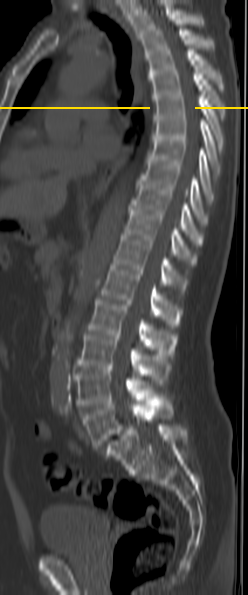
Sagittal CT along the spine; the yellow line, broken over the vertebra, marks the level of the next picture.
The slice is at T6.
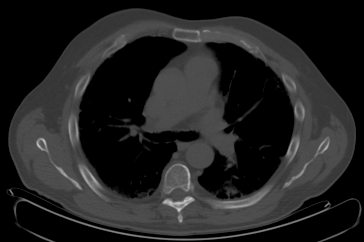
CT, axial slice, bone window.
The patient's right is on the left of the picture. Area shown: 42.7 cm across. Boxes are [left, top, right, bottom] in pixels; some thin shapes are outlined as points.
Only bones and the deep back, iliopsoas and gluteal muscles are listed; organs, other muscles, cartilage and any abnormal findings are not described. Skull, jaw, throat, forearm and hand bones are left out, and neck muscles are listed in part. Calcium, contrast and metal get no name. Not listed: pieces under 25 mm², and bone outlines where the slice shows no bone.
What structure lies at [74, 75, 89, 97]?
Right 4th rib.
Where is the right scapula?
Outline 39,138 45,140 52,161 70,178 76,181 80,188 63,175 52,163 48,154 37,146 36,141.
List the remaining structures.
Right 5th rib: [68, 116, 77, 146]
Left scapula: outline 327,137 329,140 327,148 315,156 307,164 303,172 285,186 285,183 299,173 304,165 314,157 320,143
Right deep back muscles: [145, 206, 175, 220]
Left deep back muscles: [184, 203, 214, 219]
Left 5th rib: [295, 104, 304, 121]
Left 7th rib: outline 267,187 268,191 260,199 247,206 215,208 206,200 239,201 250,198 and [192, 187, 195, 194]
Sternum: [173, 28, 201, 42]
Left 6th rib: [286, 137, 299, 163]
T6 vertebra: [164, 164, 189, 193] and [163, 197, 193, 211]
Left 4th rib: [282, 75, 295, 91]
Right 6th rib: outline 79,165 85,167 98,183 101,188 99,192 102,197 86,182
Part of T5: [178, 214, 181, 221]
Right 3rd rib: [103, 46, 115, 55]